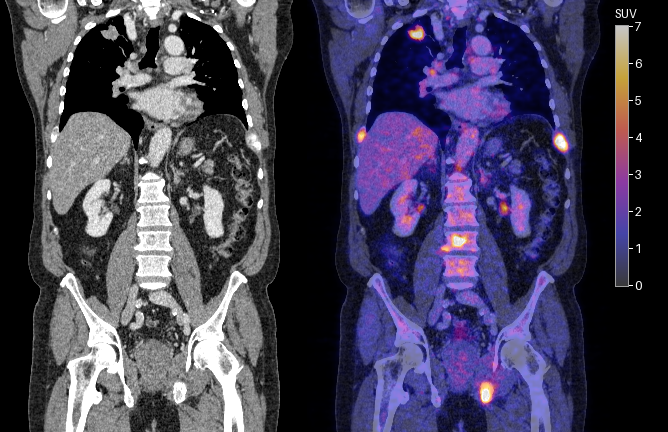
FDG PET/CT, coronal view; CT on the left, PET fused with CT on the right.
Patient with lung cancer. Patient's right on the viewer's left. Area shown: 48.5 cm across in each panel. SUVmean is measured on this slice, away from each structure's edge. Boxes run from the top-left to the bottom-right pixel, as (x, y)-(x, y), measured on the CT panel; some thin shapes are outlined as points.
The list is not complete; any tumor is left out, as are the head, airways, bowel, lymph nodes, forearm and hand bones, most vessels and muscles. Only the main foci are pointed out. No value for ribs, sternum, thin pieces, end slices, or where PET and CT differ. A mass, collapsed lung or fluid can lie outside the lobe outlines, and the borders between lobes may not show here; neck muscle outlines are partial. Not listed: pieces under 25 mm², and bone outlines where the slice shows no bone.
The plane lies in the middle of the trunk.
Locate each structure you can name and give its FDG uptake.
Outlined structures:
Left adrenal gland: (171, 164)-(183, 183)
Right adrenal gland: (119, 153)-(129, 163)
Left kidney: (203, 185)-(223, 237); SUVmean 2.2
Right kidney: (83, 178)-(112, 237); SUVmean 2.4
Liver: (49, 112)-(129, 214); SUVmean 2.3
Left lower lobe: outline (222, 105) (242, 109) (246, 126) (233, 113) (217, 112) (200, 115) (207, 108)
Right lower lobe: outline (78, 86) (95, 86) (113, 98) (124, 97) (127, 99) (126, 107) (139, 114) (142, 118) (142, 126) (137, 134) (135, 147) (130, 133) (107, 113) (100, 111) (81, 110) (73, 112) (59, 130) (66, 89) (77, 88); SUVmean 0.5
Right middle lobe: (66, 76)-(112, 95) and (116, 96)-(120, 98); SUVmean 0.6
Left upper lobe: (180, 16)-(242, 108); SUVmean 0.7
Right upper lobe: (69, 24)-(124, 79) and (111, 16)-(125, 36) and (117, 36)-(131, 55) and (107, 19)-(110, 24); SUVmean 0.5
Pancreas: (202, 159)-(213, 173)
Stomach: (179, 138)-(192, 154)
Myocardium: (183, 95)-(201, 117); SUVmean 2.3
Left atrium: (138, 84)-(182, 117); SUVmean 1.9
Aorta: (148, 127)-(171, 165) and (165, 36)-(182, 53); SUVmean 2.2
Left iliac artery: (183, 313)-(190, 334)
Right iliac artery: (130, 311)-(143, 328); SUVmean 1.7
Left iliac vein: outline (157, 290) (164, 290) (175, 299) (183, 313) (183, 323) (180, 325) (177, 323) (175, 308) (151, 299) (151, 293); SUVmean 1.9
Right iliac vein: (120, 283)-(137, 325); SUVmean 1.5
Portal and splenic vein: (193, 156)-(204, 167)
Pulmonary artery: (165, 58)-(183, 74) and (118, 74)-(147, 85); SUVmean 2.0
Left gluteus medius: (235, 285)-(259, 347); SUVmean 0.9
Right gluteus medius: (50, 291)-(73, 355); SUVmean 1.3
Left gluteus minimus: (224, 300)-(241, 350); SUVmean 1.0
Right gluteus minimus: (70, 296)-(86, 350); SUVmean 1.0
Left iliopsoas: outline (173, 206) (178, 226) (192, 251) (202, 303) (206, 304) (210, 298) (217, 294) (224, 285) (224, 281) (228, 279) (225, 297) (211, 315) (199, 325) (191, 323) (189, 313) (177, 290) (172, 261) (175, 249) (171, 241) (174, 224) (170, 215); SUVmean 0.9
Right iliopsoas: outline (132, 215) (135, 218) (134, 230) (136, 234) (133, 249) (133, 269) (131, 270) (131, 278) (129, 279) (124, 301) (117, 313) (117, 319) (115, 323) (108, 323) (85, 302) (83, 294) (87, 298) (93, 296) (102, 303) (107, 302) (107, 272) (112, 253) (120, 234); SUVmean 0.9
Left ilium and acetabulum: outline (234, 270) (237, 270) (247, 280) (241, 282) (229, 298) (220, 326) (223, 338) (220, 342) (207, 340) (199, 345) (194, 357) (191, 358) (189, 368) (185, 370) (190, 337) (195, 328) (201, 326) (216, 312) (226, 295) (230, 276); SUVmean 1.6
Left inferior pubic (ischiopubic) ramus and ischium: (173, 382)-(186, 402); no mean, as the focus overlaps it
Left acetabulum: (194, 362)-(197, 367)
Right ilium, acetabulum and ischium: outline (66, 273) (72, 274) (79, 295) (86, 305) (103, 321) (114, 328) (120, 347) (123, 381) (132, 399) (131, 406) (127, 406) (124, 402) (124, 388) (118, 373) (109, 372) (108, 370) (113, 363) (111, 352) (104, 346) (92, 347) (87, 344) (90, 331) (87, 319) (70, 289) (65, 284) (62, 286) (60, 284); SUVmean 1.6
Right clavicle: (91, 0)-(100, 5)
Left femur: (193, 339)-(243, 431); SUVmean 0.9
Right femur: (65, 343)-(114, 431); SUVmean 1.1
Left humerus: (237, 0)-(254, 7)
Right humerus: (37, 0)-(67, 18); SUVmean 0.6
Right scapula: (51, 14)-(64, 23) and (77, 0)-(84, 5)
Vertebrae (parts of 8 levels): (140, 0)-(159, 6) and (143, 7)-(158, 18) and (141, 161)-(145, 162) and (143, 172)-(158, 178) and (138, 179)-(167, 202) and (137, 206)-(170, 225) and (134, 231)-(170, 250) and (136, 255)-(170, 275) and (141, 283)-(165, 288); SUVmean 3.0 away from the foci
Right ribs: (106, 9)-(118, 16) and (85, 23)-(94, 28) and (74, 36)-(80, 43) and (68, 53)-(72, 60) and (63, 67)-(68, 75) and (60, 86)-(65, 94) and (59, 101)-(63, 113) and (51, 131)-(56, 141) and (47, 156)-(50, 166) and (47, 191)-(50, 198) and (54, 226)-(58, 233)
Left ribs: (187, 12)-(200, 20) and (213, 26)-(222, 31) and (226, 41)-(233, 49) and (234, 59)-(239, 67) and (238, 79)-(242, 87) and (242, 99)-(246, 108) and (247, 114)-(251, 126) and (252, 137)-(259, 148) and (258, 168)-(262, 177) and (257, 199)-(262, 207)
Increased uptake in or close to the left kidney lies at (194, 203)-(200, 211); peak SUV 5.8 in this picture. On PET there is increased uptake at (99, 216)-(103, 219) and (111, 205)-(115, 210), in or next to the right kidney (brightest of these: peak SUV 4.8 in this picture).
There is a focus of increased uptake in the left hip bone (peak above SUV 7, the top of the scale), at (173, 382)-(186, 402). There is a focus of increased uptake in the spine (peak above SUV 7, the top of the scale), at (144, 234)-(161, 247). There is a focus of increased uptake at the edge of a left rib (peak above SUV 7, the top of the scale), at (247, 133)-(259, 150). A focus of increased uptake lies in the right lung field, in or next to the right upper lobe, at (101, 26)-(116, 39); peak above SUV 7, the top of the scale. There is a focus of increased uptake at the edge of a right rib (peak SUV 6.1 in this picture), at (51, 129)-(58, 139). Focal uptake at the edge of the spine, at (134, 246)-(142, 250): peak SUV 5.4 in this picture. At the edge of a vertebra, degenerative change or muscle can take up FDG; infection, inflammation or a tumor can look the same.